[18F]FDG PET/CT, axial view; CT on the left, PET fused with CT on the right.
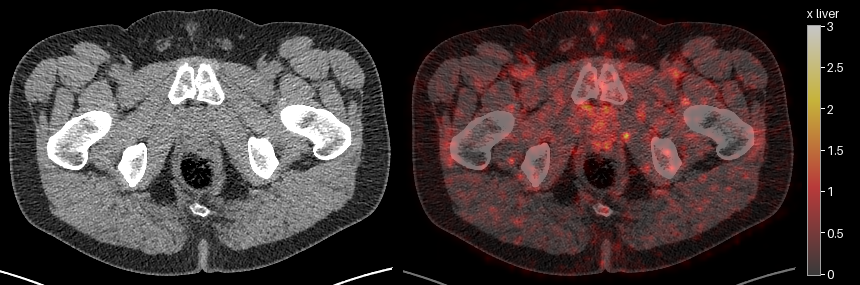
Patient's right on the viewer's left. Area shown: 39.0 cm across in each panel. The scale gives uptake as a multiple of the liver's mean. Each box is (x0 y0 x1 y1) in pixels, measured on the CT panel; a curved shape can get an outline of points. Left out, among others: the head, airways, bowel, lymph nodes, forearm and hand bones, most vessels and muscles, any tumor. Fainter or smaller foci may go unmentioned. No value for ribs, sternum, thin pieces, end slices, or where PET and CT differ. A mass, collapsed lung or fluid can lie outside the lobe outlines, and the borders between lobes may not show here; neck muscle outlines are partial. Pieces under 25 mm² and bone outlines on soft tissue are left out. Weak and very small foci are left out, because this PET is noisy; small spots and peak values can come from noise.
The slice passes through the pelvis.
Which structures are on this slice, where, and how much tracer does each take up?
On this slice:
- Left gluteus maximus: (224 158 355 247); about 0.2 x liver
- Right gluteus maximus: (44 169 181 251); about 0.2 x liver
- Left iliopsoas muscle: (281 75 312 99); about 0.3 x liver
- Right iliopsoas muscle: (80 80 110 104); about 0.2 x liver
- Left ischium: (248 137 278 179); about 0.5 x liver
- Left pubis: (196 63 223 105); about 0.6 x liver
- Right ischium: (117 143 146 187); about 0.3 x liver
- Right pubis: (168 63 195 104); about 0.5 x liver
- Coccyx or lowest sacrum: (191 203 209 216)
- Left femur: (279 104 351 159); about 0.1 x liver
- Right femur: (47 110 111 169); about 0.2 x liver